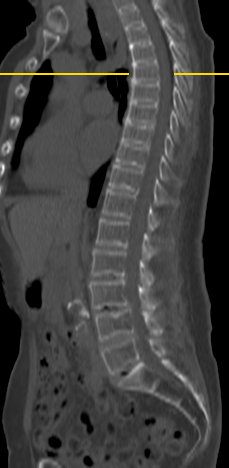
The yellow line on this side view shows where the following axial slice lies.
The line runs through the body of T6.
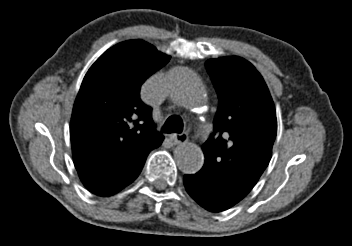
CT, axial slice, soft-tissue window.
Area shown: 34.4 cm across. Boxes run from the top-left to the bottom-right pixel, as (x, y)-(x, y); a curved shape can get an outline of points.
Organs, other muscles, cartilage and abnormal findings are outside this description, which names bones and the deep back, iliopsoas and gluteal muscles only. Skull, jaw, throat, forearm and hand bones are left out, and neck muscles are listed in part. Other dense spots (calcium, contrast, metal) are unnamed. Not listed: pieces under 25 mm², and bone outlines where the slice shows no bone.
Part of T5: (157, 203)-(160, 211). The T6 vertebra is at (147, 152)-(176, 185) and (140, 187)-(180, 200). Left 3rd rib: (277, 106)-(282, 140). The left 4th rib is at (267, 153)-(276, 174). Left 5th rib: (252, 180)-(263, 197). Left 6th rib: (213, 207)-(239, 220). Right 3rd rib: (76, 43)-(112, 91). Right 4th rib: (64, 123)-(69, 146). Right 5th rib: (66, 155)-(74, 174). Right 6th rib at (75, 186)-(94, 203). The right 7th rib is at (122, 179)-(143, 196). Sternum: (171, 39)-(201, 57). The left scapula is at outline (301, 154) (305, 156) (304, 159) (288, 167) (288, 177) (278, 192) (253, 210) (248, 211) (255, 203) (266, 200) (276, 191) (285, 179) (285, 168) (288, 162) (294, 156). Right scapula: outline (37, 123) (41, 123) (47, 128) (54, 143) (53, 163) (69, 179) (69, 183) (61, 181) (62, 176) (51, 164) (51, 142) (46, 135) (36, 128). Left deep back muscles at (163, 201)-(189, 219). Right deep back muscles at (126, 195)-(152, 212).